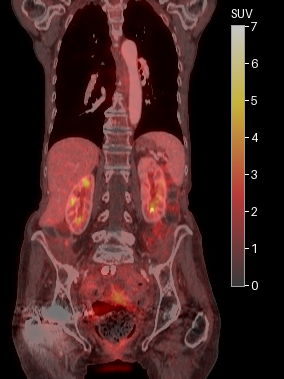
PET/CT with FDG, coronal slice; fused image.
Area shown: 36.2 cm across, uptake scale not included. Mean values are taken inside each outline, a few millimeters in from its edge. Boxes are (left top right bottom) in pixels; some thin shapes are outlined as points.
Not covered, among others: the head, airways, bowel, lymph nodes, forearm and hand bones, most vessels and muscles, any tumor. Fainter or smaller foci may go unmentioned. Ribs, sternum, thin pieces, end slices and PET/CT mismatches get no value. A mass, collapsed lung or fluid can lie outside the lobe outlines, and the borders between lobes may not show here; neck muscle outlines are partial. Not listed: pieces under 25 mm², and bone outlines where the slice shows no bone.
The plane lies in the middle of the trunk.
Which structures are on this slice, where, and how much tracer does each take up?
Left adrenal gland at (136 148 138 151). Left kidney (137 158 165 222): SUVmean about 2.3, above the liver. Right kidney, (64 174 93 234), SUVmean about 2.6, above the liver. Liver, (39 137 98 226), SUVmean about 1.8. Left lower lobe (134 60 182 142): SUVmean about 0.4, well below the liver. Right lower lobe (48 66 110 147) and (102 56 114 91): SUVmean about 0.4, well below the liver. The right middle lobe is at (56 75 77 87). Left upper lobe (123 0 176 63): SUVmean about 0.4, well below the liver. Right upper lobe (57 2 110 76): SUVmean about 0.4, well below the liver. Spleen (143 131 183 185): SUVmean about 1.7, similar to the liver. The stomach is at (137 137 156 149). Aorta, (120 39 141 125), SUVmean about 1.6, similar to the liver. The portal and splenic vein is at (156 154 163 157). The pulmonary artery is at (139 58 149 76). The left gluteus maximus is at (170 356 190 378), SUVmean about 0.7. Right gluteus maximus, (42 353 56 369), SUVmean about 0.5. The left gluteus medius is at (177 236 205 309), SUVmean about 0.7. Right gluteus medius, (27 244 44 307), SUVmean about 0.7. The left gluteus minimus is at outline 174,263 177,265 179,284 183,294 187,298 188,305 180,299 172,279. The right gluteus minimus is at (45 266 54 303). The left iliacus is at (153 236 172 262), SUVmean about 1.3. Left psoas: (132 165 140 219). Right iliacus, (48 236 74 262), SUVmean about 1.1. Right psoas at (92 165 101 213). The left ilium, acetabulum and ischium are at outline 179,225 187,225 192,233 183,236 171,263 171,279 180,304 179,314 171,324 155,333 148,341 145,350 142,350 141,341 153,333 160,297 159,285 155,274 151,270 157,265 163,265 169,258 174,245 174,233, SUVmean about 0.7. The right hip bone is at outline 34,231 41,231 48,249 61,265 67,265 72,268 73,277 69,285 70,303 77,313 75,317 77,331 80,336 88,341 91,347 89,352 85,350 80,340 57,327 57,323 49,320 46,314 55,292 56,270 40,242 36,239 31,239, SUVmean about 0.6. Sacrum, (93 248 132 264), SUVmean about 0.8. The left clavicle is at (159 0 170 3). Right clavicle: (57 0 69 5). Left femur (184 313 208 348) and (171 304 180 316): SUVmean about 0.4. Right femur (24 317 43 344): SUVmean about 0.4. Left humerus, (186 0 205 20), SUVmean about 0.5. Right humerus (21 0 45 22): SUVmean about 0.5. The left scapula is at (167 2 196 29), SUVmean about 0.7. Right scapula, (34 2 64 29), SUVmean about 0.7. The vertebrae (parts of 13 levels) are at (104 0 122 8) and (108 8 122 20) and (111 21 122 33) and (112 34 121 37) and (115 94 119 95) and (106 96 124 112) and (103 113 128 130) and (103 131 131 147) and (104 150 129 168) and (104 171 114 181) and (117 171 129 181) and (102 191 107 200) and (125 191 129 202) and (98 210 107 220) and (123 212 131 220) and (92 231 133 249), SUVmean about 1.1. Right ribs: (64 17 70 29) and (57 41 60 52) and (54 58 56 68) and (52 75 56 83) and (51 92 55 102) and (51 109 56 119) and (48 124 52 134) and (45 144 47 153) and (43 169 45 175). Left ribs at (160 15 168 25) and (172 34 175 42) and (176 47 179 55) and (178 62 181 70) and (177 77 180 85) and (176 92 179 102) and (177 113 180 123) and (183 139 185 145) and (184 169 187 173).
Increased uptake in or close to the left kidney lies at (150 206 153 209); peak SUV 4.2 in this picture. Increased uptake in or close to the right kidney lies at (71 199 72 204) and (84 180 88 185); highest among them: peak SUV 4.6 in this picture.